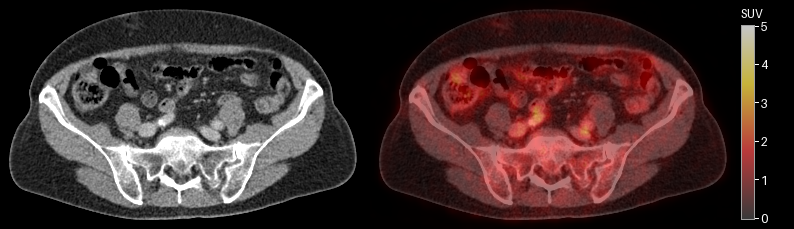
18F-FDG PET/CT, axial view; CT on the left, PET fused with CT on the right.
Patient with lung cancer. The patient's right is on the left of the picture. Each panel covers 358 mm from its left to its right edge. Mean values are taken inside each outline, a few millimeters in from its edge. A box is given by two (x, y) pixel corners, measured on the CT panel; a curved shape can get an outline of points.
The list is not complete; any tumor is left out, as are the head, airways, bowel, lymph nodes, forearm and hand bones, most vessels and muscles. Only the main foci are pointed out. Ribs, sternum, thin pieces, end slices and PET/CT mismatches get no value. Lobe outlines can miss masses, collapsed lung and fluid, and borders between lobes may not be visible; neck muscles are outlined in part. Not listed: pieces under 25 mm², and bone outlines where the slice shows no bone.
Pelvic level.
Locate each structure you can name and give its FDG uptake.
On this slice:
Left iliac artery: (212, 120)-(223, 128)
Right iliac artery: (156, 114)-(172, 125)
Left iliac vein: (201, 126)-(220, 141)
Right iliac vein: (139, 123)-(155, 136)
Left deep back muscles: (184, 189)-(215, 207); SUVmean about 1.0
Right deep back muscles: (147, 186)-(175, 205); SUVmean about 1.0
Left gluteus maximus: (246, 163)-(288, 195); SUVmean about 0.7
Right gluteus maximus: (73, 166)-(120, 201); SUVmean about 0.6
Left gluteus medius: outline (315, 105) (322, 108) (322, 121) (312, 144) (297, 155) (256, 170) (264, 149) (302, 122); SUVmean about 0.8
Right gluteus medius: outline (42, 117) (49, 117) (91, 146) (108, 163) (111, 173) (61, 155) (45, 139); SUVmean about 0.7
Left iliacus: outline (296, 97) (298, 107) (292, 118) (268, 135) (252, 141) (241, 139) (250, 125) (269, 122) (288, 108); SUVmean about 0.8
Left psoas: (219, 102)-(243, 131); SUVmean about 0.8
Right iliacus: outline (69, 112) (89, 125) (105, 126) (120, 142) (107, 144) (98, 141) (72, 122); SUVmean about 0.7
Right psoas: (116, 105)-(140, 133); SUVmean about 0.8
Left ilium: outline (309, 79) (322, 88) (322, 95) (312, 100) (302, 118) (279, 131) (258, 151) (251, 175) (241, 192) (232, 201) (224, 201) (221, 189) (227, 181) (227, 169) (238, 162) (236, 145) (265, 142) (273, 132) (289, 122) (298, 111); SUVmean about 1.2
Right ilium: outline (47, 85) (54, 88) (64, 115) (76, 128) (101, 145) (125, 146) (126, 162) (134, 169) (140, 185) (140, 204) (122, 195) (106, 156) (88, 139) (61, 124) (52, 109) (39, 99); SUVmean about 1.2
Sacrum: (127, 134)-(235, 198); SUVmean about 1.5